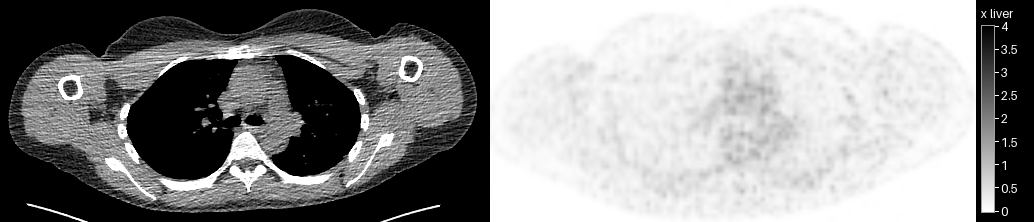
PET/CT with FDG, axial slice; CT on the left, PET in inverted gray scale on the right.
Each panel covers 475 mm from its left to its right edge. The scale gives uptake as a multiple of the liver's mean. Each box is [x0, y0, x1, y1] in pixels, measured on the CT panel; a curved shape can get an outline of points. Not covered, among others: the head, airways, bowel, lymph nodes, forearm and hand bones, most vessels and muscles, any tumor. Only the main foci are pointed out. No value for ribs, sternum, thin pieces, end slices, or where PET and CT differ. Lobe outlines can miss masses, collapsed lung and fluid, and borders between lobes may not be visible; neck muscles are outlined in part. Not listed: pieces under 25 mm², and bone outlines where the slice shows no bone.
Chest.
The left lower lobe is at [273, 143, 342, 176], mean uptake 0.4 times the liver's. Right lower lobe, [148, 140, 230, 179], mean uptake 0.3 times the liver's. Left upper lobe, [276, 57, 359, 156], mean uptake 0.3 times the liver's. The right upper lobe is at [127, 60, 236, 162], mean uptake 0.3 times the liver's. Aorta, [231, 68, 264, 103] and [260, 124, 289, 153], mean uptake 0.8 times the liver's. The pulmonary artery is at [267, 86, 295, 134], mean uptake 0.9 times the liver's. Left deep back muscles, [253, 176, 285, 195], mean uptake 0.3 times the liver's. Right deep back muscles [213, 178, 245, 197]: mean uptake 0.4 times the liver's. Left humerus, [399, 56, 422, 81], mean uptake 0.3 times the liver's. Right humerus [58, 75, 82, 100]: mean uptake 0.4 times the liver's. The left scapula is at outline 387,133 392,134 390,143 381,147 362,174 347,185 349,181 361,172 380,138. The right scapula is at outline 110,157 118,160 132,178 154,198 140,190 125,173 112,169 106,162 106,159. Sternum at [220, 45, 256, 58]. The vertebrae (parts of two levels) are at [230, 133, 263, 160] and [230, 166, 238, 171] and [230, 169, 265, 188], mean uptake 0.7 times the liver's. Right ribs: [159, 59, 183, 75] and [121, 106, 129, 118] and [118, 126, 126, 138] and [125, 144, 138, 163] and outline 229,156 230,164 210,186 175,189 162,182 199,181 217,171. The left ribs are at [293, 52, 325, 68] and [355, 90, 363, 103] and [361, 115, 368, 129] and [349, 143, 360, 160] and outline 264,156 290,176 315,178 325,175 328,177 315,183 284,182 273,169 264,163.